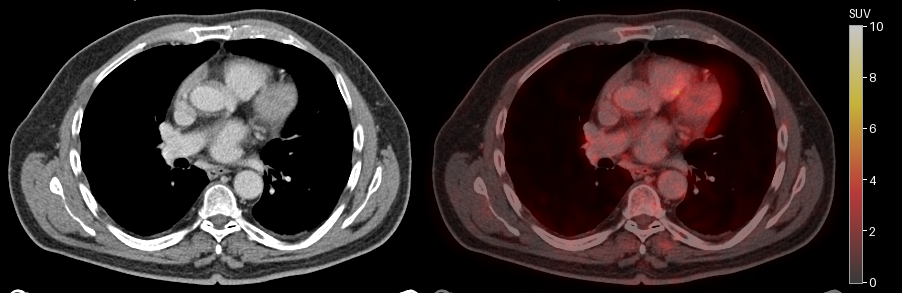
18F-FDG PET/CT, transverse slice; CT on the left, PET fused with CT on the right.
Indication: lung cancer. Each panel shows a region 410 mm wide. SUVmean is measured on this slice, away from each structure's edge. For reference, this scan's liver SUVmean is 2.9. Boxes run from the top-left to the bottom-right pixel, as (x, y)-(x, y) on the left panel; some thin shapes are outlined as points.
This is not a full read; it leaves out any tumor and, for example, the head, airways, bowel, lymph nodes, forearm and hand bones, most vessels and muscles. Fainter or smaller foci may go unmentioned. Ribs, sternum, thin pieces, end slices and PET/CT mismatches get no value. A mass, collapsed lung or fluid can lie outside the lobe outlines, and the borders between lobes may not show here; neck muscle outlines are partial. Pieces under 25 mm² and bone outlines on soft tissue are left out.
The slice passes through the chest.
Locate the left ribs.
At (284, 35)-(293, 43) and (337, 75)-(351, 106) and (354, 126)-(362, 151) and (348, 163)-(359, 191) and outline (340, 207) (336, 219) (322, 236) (310, 245) (293, 249) (275, 248) (254, 239) (236, 218) (239, 212) (246, 222) (280, 243) (297, 244) (308, 240).
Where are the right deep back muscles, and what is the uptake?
At (171, 233)-(213, 257); SUVmean about 1.1.
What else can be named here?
Left scapula: outline (378, 168) (381, 177) (377, 188) (369, 195) (365, 204) (351, 222) (343, 226) (343, 223) (366, 199)
Pulmonary artery: (163, 135)-(202, 160); SUVmean about 1.7, below the liver
Right lower lobe: (92, 156)-(208, 237); SUVmean about 0.7, well below the liver
Right scapula: outline (54, 177) (61, 185) (64, 201) (70, 212) (92, 229) (94, 234) (88, 232) (67, 211) (62, 197) (51, 190) (50, 182)
Right middle lobe: (151, 110)-(165, 154)
Vertebrae (parts of three levels): (203, 184)-(236, 217) and (226, 221)-(236, 226) and (201, 224)-(239, 240) and (217, 244)-(220, 252); SUVmean about 1.9
Aorta: (189, 84)-(227, 111) and (234, 170)-(263, 199); SUVmean about 1.7, below the liver
Right ribs: (95, 50)-(133, 83) and (72, 110)-(82, 135) and (71, 150)-(80, 174) and (81, 186)-(96, 215) and (193, 212)-(202, 227) and (111, 229)-(188, 249)
Left lower lobe: (252, 163)-(348, 237); SUVmean about 0.7, well below the liver
Sternum: (192, 25)-(231, 41)
Myocardium: (248, 80)-(299, 132); SUVmean about 2.5, similar to the liver
Left upper lobe: (226, 39)-(351, 175); SUVmean about 0.6, well below the liver
Left deep back muscles: (224, 235)-(263, 260); SUVmean about 1.4
Right ventricle: (218, 58)-(271, 97); SUVmean about 2.0, below the liver
Left atrium: (209, 121)-(247, 157); SUVmean about 1.6, below the liver
Right atrium: (174, 76)-(193, 108)
Right upper lobe: (80, 43)-(217, 186); SUVmean about 0.4, well below the liver